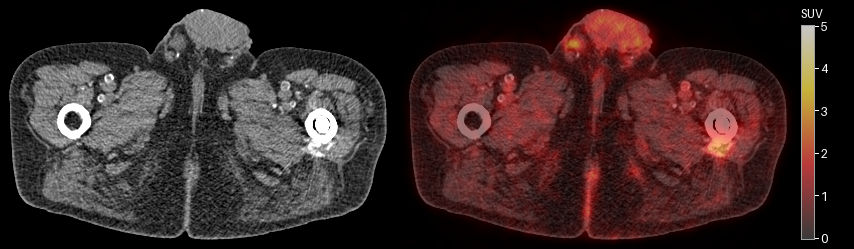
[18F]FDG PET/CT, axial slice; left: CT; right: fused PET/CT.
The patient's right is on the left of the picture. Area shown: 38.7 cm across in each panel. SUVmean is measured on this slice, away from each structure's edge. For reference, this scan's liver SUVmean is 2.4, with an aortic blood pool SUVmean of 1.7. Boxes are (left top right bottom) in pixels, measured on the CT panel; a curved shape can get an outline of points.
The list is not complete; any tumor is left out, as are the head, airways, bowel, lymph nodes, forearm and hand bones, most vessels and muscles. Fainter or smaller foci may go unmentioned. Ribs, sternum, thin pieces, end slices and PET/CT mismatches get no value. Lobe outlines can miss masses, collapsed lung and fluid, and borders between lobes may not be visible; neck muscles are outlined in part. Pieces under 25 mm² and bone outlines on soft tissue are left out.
Upper thighs.
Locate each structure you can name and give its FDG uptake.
[{"structure": "left gluteus maximus", "location": "(245 170 333 219)", "uptake": "SUVmean 0.7"}, {"structure": "right gluteus maximus", "location": "(48 155 127 214)", "uptake": "SUVmean 0.6"}, {"structure": "left femur", "location": "(305 108 336 155)", "uptake": "SUVmean 1.4"}, {"structure": "right femur", "location": "(57 103 90 138)", "uptake": "SUVmean 0.6"}]